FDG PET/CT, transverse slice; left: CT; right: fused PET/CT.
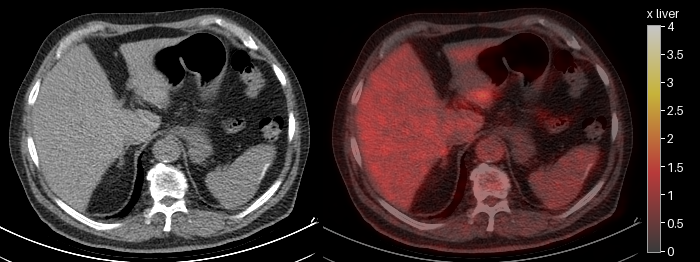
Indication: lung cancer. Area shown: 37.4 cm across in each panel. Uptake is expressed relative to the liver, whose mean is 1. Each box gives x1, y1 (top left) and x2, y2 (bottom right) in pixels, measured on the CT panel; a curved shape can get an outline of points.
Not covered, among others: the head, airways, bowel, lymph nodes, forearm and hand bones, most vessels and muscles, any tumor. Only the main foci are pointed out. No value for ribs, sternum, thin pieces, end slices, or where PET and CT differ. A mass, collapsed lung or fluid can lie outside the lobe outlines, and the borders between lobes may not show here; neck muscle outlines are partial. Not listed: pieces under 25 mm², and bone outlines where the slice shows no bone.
Level of the lung bases and upper abdomen.
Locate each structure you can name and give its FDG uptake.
Right adrenal at x1=117 y1=150 x2=125 y2=166. The liver is at x1=32 y1=44 x2=160 y2=209 and x1=120 y1=38 x2=180 y2=107, here 1.0 times the whole liver's mean. The lower lobe of the right lung is at outline 139,164 142,168 142,184 140,185 138,198 133,207 125,215 120,216 134,193. Spleen x1=205 y1=145 x2=274 y2=208: about 0.7 x liver. Stomach with its contents x1=152 y1=32 x2=229 y2=101 and x1=172 y1=123 x2=212 y2=163: about 0.2 x liver. Aorta x1=153 y1=139 x2=180 y2=161: about 0.8 x liver. IVC at x1=125 y1=134 x2=140 y2=145. The left paraspinal muscles are at x1=172 y1=215 x2=218 y2=235, about 0.5 x liver. Right paraspinal muscles x1=121 y1=216 x2=163 y2=239: about 0.5 x liver. Vertebrae (parts of two levels), x1=148 y1=165 x2=185 y2=200 and outline 180,201 186,211 178,210 172,212 169,216 157,211 151,215 148,223 145,221 147,211 156,204 168,208 and x1=164 y1=217 x2=169 y2=230, about 0.7 x liver. Right ribs at x1=29 y1=82 x2=38 y2=103 and x1=28 y1=138 x2=37 y2=165 and outline 56,200 90,221 118,226 109,229 98,229 88,225 63,209. Left ribs at x1=272 y1=65 x2=285 y2=83 and x1=289 y1=114 x2=294 y2=139 and outline 277,182 279,182 279,184 276,189 261,204 244,216 236,217 246,211.